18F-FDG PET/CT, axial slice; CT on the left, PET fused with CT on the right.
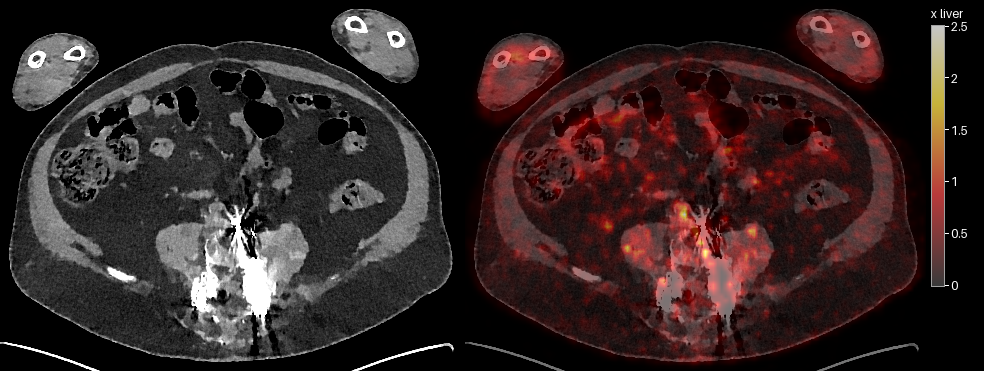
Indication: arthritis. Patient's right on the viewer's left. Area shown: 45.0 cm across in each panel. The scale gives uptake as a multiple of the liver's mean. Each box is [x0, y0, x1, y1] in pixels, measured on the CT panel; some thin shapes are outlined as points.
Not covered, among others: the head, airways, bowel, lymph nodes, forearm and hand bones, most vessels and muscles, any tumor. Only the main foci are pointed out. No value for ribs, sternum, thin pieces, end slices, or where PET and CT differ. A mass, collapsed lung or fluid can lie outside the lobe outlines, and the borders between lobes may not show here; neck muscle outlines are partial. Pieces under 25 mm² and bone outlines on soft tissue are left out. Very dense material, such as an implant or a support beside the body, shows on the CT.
Lower abdomen, at the iliac crests.
Anatomy and uptake:
Left common iliac artery: [231, 212, 241, 223]
Right common iliac artery: [208, 203, 221, 217]
Left common iliac vein: [219, 218, 227, 225]
Right common iliac vein: [207, 216, 217, 223]
Left paraspinal muscles: [250, 300, 303, 334]; about 0.2 x liver
Right paraspinal muscles: [171, 301, 195, 323] and [198, 323, 217, 332]
Left psoas muscle: [264, 224, 304, 276]; about 0.6 x liver
Right psoas muscle: [156, 224, 201, 272]; about 0.6 x liver
Right iliac bone: outline 99,260 104,260 126,274 135,275 141,284 133,287 114,279 103,270
Vertebra: [203, 228, 254, 268] and [208, 272, 214, 282] and [243, 272, 253, 296]; about 0.7 x liver